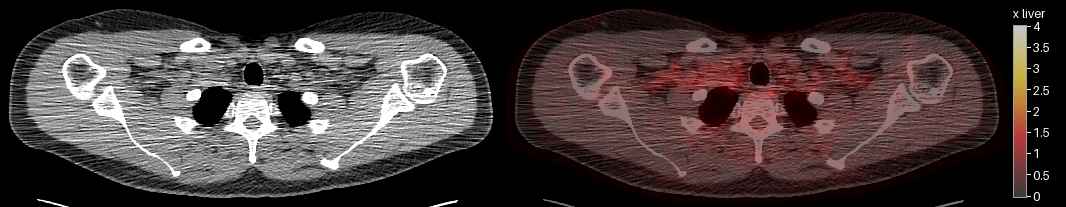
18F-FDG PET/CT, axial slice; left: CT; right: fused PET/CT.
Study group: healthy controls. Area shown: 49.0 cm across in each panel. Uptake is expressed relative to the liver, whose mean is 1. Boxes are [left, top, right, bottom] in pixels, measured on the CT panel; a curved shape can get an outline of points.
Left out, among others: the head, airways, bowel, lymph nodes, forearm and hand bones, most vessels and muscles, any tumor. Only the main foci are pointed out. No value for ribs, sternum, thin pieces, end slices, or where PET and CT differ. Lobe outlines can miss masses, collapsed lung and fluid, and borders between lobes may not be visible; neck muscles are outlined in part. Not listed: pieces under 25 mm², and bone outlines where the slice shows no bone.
Level of the thoracic inlet.
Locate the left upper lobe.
At [285, 97, 303, 117].
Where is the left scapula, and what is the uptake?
Outline 394,83 400,86 414,107 397,113 345,154 338,166 325,165 323,159 335,158 372,128 378,119 381,100; mean uptake 0.4 times the liver's.
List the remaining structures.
Right thyroid lobe: [237, 52, 251, 62]
Left clavicle: [294, 38, 324, 52]; mean uptake 0.2 times the liver's
Right clavicle: [180, 38, 210, 52]; mean uptake 0.3 times the liver's
Right scapula: outline 108,86 112,87 121,106 131,136 159,158 141,149 119,122 95,110 93,99 and [161, 159, 179, 175]; mean uptake 0.4 times the liver's
Left thyroid lobe: [252, 52, 272, 63]
Vertebra: outline 250,99 266,102 269,121 277,127 255,141 254,162 249,160 249,141 239,132 224,129 235,120 238,101; mean uptake 0.6 times the liver's
Left deep back muscles: [258, 135, 286, 163]; mean uptake 0.5 times the liver's
Right ribs: [187, 89, 200, 100] and [226, 105, 233, 116] and [173, 116, 195, 132]
Left humerus: [401, 53, 446, 103]; mean uptake 0.2 times the liver's
Left ribs: [303, 92, 317, 103] and [271, 106, 277, 113] and [308, 119, 328, 132]
Right deep back muscles: [215, 135, 246, 166]; mean uptake 0.5 times the liver's
Right upper lobe: [199, 89, 227, 119]
Right humerus: [62, 54, 105, 99]; mean uptake 0.3 times the liver's